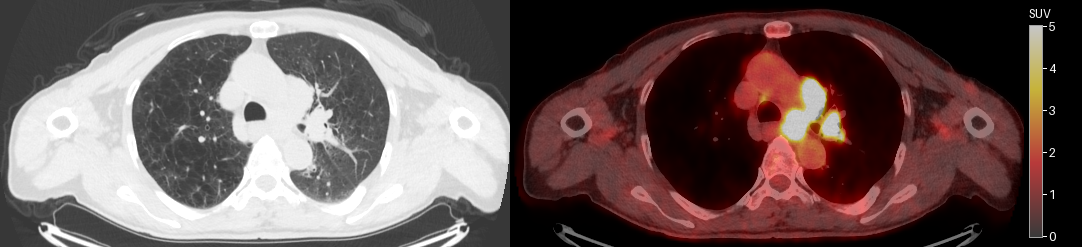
18F-FDG PET/CT, transverse slice (lung window); left: CT; right: fused PET/CT.
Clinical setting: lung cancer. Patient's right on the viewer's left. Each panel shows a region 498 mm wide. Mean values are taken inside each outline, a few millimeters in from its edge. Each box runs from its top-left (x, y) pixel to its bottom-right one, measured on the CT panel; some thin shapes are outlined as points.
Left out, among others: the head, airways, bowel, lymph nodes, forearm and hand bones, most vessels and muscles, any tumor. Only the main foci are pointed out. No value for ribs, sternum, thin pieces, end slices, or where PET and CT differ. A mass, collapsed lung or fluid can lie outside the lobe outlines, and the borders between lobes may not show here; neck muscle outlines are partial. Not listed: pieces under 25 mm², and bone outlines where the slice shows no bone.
Chest.
Lower lobe of the left lung (290, 152) to (357, 203): mean SUV 0.9. The upper lobe of the left lung is at (267, 32) to (389, 183), mean SUV 0.4. The upper lobe of the right lung is at (132, 34) to (251, 208), mean SUV 0.3. Aorta (233, 54) to (286, 102) and (284, 137) to (311, 168): mean SUV 1.9. The left paraspinal muscles are at (271, 200) to (299, 220), mean SUV 0.8. The right paraspinal muscles are at (231, 199) to (263, 222), mean SUV 1.1. The left humerus is at (450, 107) to (479, 137), mean SUV 0.5. Right humerus, (47, 108) to (77, 136), mean SUV 0.5. Left scapula at outline (396, 184) (401, 186) (401, 191) (397, 196) (385, 202) (379, 202) (357, 219) (351, 222) (347, 221) (349, 217) (366, 211) (379, 196). Right scapula at outline (122, 186) (129, 188) (151, 214) (164, 220) (174, 220) (178, 226) (163, 222) (149, 214) (140, 204) (122, 198) (118, 194) (118, 189). Sternum at (250, 21) to (278, 37). Vertebra outline (265, 138) (279, 152) (283, 163) (279, 180) (297, 197) (298, 204) (293, 205) (281, 194) (272, 199) (254, 195) (236, 209) (234, 203) (238, 194) (252, 179) (248, 167) (250, 155): mean SUV 1.6. Right ribs at (168, 32) to (196, 49) and (126, 81) to (138, 105) and (128, 136) to (137, 168) and (212, 169) to (248, 211) and outline (158, 194) (193, 211) (207, 213) (201, 217) (189, 219) (174, 211). Left ribs: (341, 35) to (369, 59) and (388, 92) to (396, 115) and (380, 145) to (390, 174) and (283, 169) to (293, 186) and outline (358, 189) (363, 189) (363, 194) (351, 210) (336, 214) (321, 209) (321, 206) (332, 206) (346, 201) and (298, 193) to (306, 201).
Increased uptake in the chest, left of the midline, next to the upper lobe of the left lung and the aorta covers (266, 78) to (312, 141) (peak above the display maximum of SUV 5). There is a focus of increased uptake in the chest, left of the midline, next to the upper lobe of the left lung (peak above the display maximum of SUV 5), at (307, 112) to (329, 141).